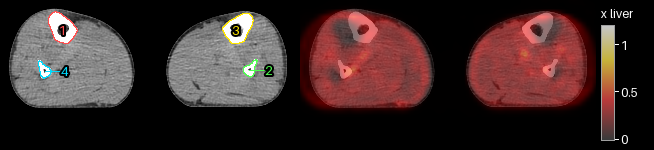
PET/CT with FDG, axial view; CT on the left, PET fused with CT on the right.
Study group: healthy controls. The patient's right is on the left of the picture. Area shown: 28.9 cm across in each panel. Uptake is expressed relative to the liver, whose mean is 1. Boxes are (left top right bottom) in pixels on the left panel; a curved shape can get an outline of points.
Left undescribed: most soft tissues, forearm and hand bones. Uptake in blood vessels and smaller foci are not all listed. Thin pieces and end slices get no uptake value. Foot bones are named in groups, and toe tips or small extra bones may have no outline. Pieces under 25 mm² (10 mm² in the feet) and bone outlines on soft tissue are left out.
The slice passes through the lower legs.
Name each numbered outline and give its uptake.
1: right tibia, mean uptake 0.3 times the liver's
2: left fibula
3: left tibia, mean uptake 0.2 times the liver's
4: right fibula